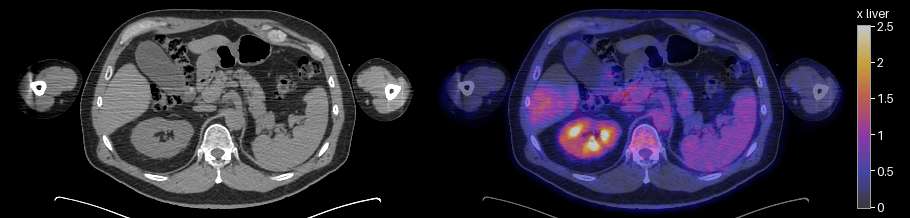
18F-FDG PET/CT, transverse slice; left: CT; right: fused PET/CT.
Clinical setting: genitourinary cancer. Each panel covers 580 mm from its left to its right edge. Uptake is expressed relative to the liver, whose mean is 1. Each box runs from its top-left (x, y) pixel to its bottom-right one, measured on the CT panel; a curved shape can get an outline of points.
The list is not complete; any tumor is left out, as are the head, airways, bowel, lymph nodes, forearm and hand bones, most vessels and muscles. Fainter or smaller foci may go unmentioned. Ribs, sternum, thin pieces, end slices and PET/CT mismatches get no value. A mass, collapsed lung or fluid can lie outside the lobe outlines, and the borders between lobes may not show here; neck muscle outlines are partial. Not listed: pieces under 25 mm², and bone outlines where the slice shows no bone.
Abdominal level.
Anatomy and uptake:
- Gallbladder: (135, 41) to (185, 93); mean uptake 0.3 times the liver's
- Right kidney: (132, 119) to (193, 157); mean uptake 1.6 times the liver's
- Liver: (101, 62) to (152, 136) and (187, 35) to (231, 56); mean uptake on this slice 0.7 times the whole liver's mean
- Pancreas: outline (241, 68) (256, 81) (263, 92) (264, 109) (270, 111) (274, 117) (269, 129) (258, 127) (251, 118) (246, 91) (237, 78) (228, 79) (216, 97) (218, 94) (215, 91) (204, 90) (210, 87) (215, 75) (221, 70); mean uptake 0.6 times the liver's
- Spleen: (250, 89) to (327, 170); mean uptake 0.8 times the liver's
- Stomach: (198, 35) to (270, 74); mean uptake 0.2 times the liver's
- Aorta: (224, 110) to (244, 130); mean uptake 0.9 times the liver's
- Inferior vena cava: (193, 106) to (214, 111)
- Portal and splenic vein: (202, 90) to (217, 100) and (289, 115) to (298, 124) and (228, 81) to (238, 87) and (243, 95) to (246, 103) and (278, 130) to (283, 134)
- Left deep back muscles: (223, 165) to (268, 189); mean uptake 0.2 times the liver's
- Right deep back muscles: (169, 166) to (214, 190); mean uptake 0.2 times the liver's
- Left humerus: (385, 84) to (400, 99); mean uptake 0.2 times the liver's
- Right humerus: (30, 81) to (46, 95); mean uptake 0.2 times the liver's
- Vertebrae (parts of two levels): (201, 124) to (233, 160) and (215, 167) to (221, 183); mean uptake 1.1 times the liver's
- Right ribs: (106, 66) to (111, 78) and (98, 97) to (101, 106) and (103, 135) to (111, 150) and (198, 149) to (202, 156) and (145, 174) to (166, 179)
- Left ribs: (329, 76) to (333, 86) and (334, 105) to (337, 113) and (319, 143) to (327, 155) and (233, 149) to (236, 156) and (272, 174) to (292, 179)
On PET there is increased uptake at (140, 125) to (153, 136), (158, 136) to (171, 150) and (172, 130) to (181, 141), in or next to the right kidney (highest among them: peak over 2.5 x liver, where the scale ends).